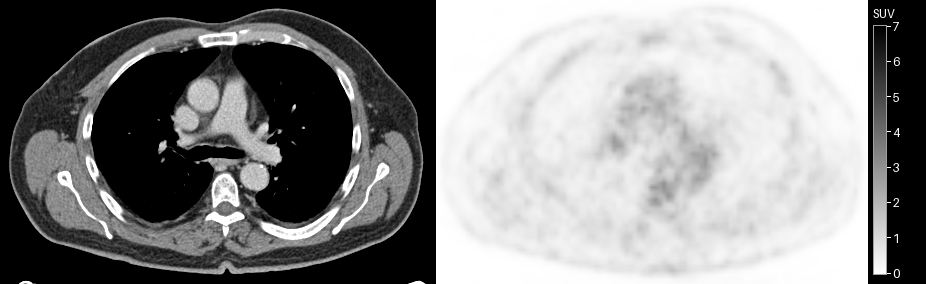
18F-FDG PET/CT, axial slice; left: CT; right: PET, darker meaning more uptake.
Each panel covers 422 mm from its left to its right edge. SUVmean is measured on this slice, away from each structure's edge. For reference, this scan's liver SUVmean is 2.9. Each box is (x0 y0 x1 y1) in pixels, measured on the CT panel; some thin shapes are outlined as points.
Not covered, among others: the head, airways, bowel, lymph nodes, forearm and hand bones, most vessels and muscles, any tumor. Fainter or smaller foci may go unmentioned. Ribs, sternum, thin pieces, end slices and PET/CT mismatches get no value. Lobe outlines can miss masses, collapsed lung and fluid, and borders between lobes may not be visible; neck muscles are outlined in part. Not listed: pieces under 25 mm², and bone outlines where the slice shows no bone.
Chest.
| Structure | Location | Uptake |
|---|---|---|
| left lower lobe | (257 157 342 225) | SUVmean 0.7, well below the liver |
| right lower lobe | (114 163 211 223) | SUVmean 0.7, well below the liver |
| left upper lobe | (234 43 352 176) | SUVmean 0.5, well below the liver |
| right upper lobe | (92 49 218 190) | SUVmean 0.5, well below the liver |
| aorta | (188 78 218 111) and (240 163 268 190) | SUVmean 1.8, below the liver |
| pulmonary artery | outline 237,78 242,81 245,122 266,143 278,147 281,155 278,160 257,159 228,131 209,133 226,83 | SUVmean 1.8, below the liver |
| left deep back muscles | (231 221 267 247) | SUVmean 1.0 |
| right deep back muscles | (179 221 221 245) | SUVmean 1.1 |
| left scapula | outline 381,163 388,167 388,172 372,185 364,205 334,233 334,228 342,219 352,214 363,203 367,189 374,180 377,168 | - |
| right scapula | outline 62,171 69,173 72,185 82,204 92,215 106,224 110,237 107,236 102,224 84,211 72,190 58,180 58,174 | - |
| sternum | (200 32 236 46) | - |
| vertebrae (parts of two levels) | (211 174 238 206) and (205 212 244 223) and (223 226 227 234) | SUVmean 2.4 |
| right ribs | (109 54 144 85) and (83 114 91 137) and (86 157 98 182) and (102 192 124 220) | - |
| left ribs | (282 35 305 48) and (337 71 353 100) and (353 126 359 151) and (343 166 358 197) and outline 334,209 333,216 319,230 296,239 269,233 259,223 262,221 283,229 301,229 | - |